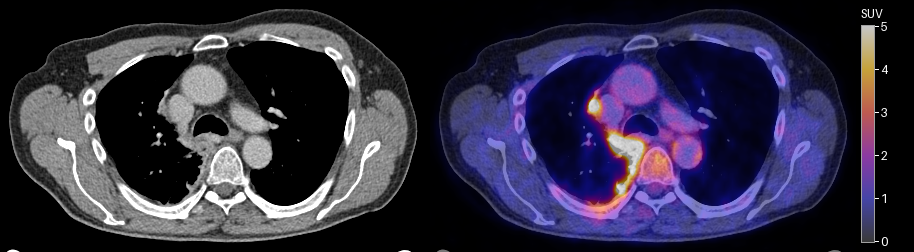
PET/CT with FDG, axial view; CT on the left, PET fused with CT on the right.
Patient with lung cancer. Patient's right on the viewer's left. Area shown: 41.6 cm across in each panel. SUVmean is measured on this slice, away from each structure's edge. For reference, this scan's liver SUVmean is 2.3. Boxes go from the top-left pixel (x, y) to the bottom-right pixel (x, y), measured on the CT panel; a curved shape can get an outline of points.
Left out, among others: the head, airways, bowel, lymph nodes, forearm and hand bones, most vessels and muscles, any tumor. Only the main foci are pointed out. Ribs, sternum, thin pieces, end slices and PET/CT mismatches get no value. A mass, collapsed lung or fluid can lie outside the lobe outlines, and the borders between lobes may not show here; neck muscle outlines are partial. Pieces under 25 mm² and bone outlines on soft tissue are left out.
Chest.
Left lower lobe (250, 150) to (329, 204): SUVmean about 0.5, well below the liver. Left upper lobe, (227, 41) to (346, 164), SUVmean about 0.4, well below the liver. The right upper lobe is at (96, 56) to (195, 203), SUVmean about 0.6, well below the liver. Aorta (183, 65) to (226, 104) and (243, 135) to (271, 167): SUVmean about 1.6, below the liver. The pulmonary artery is at (235, 110) to (260, 127). Left deep back muscles, (232, 204) to (262, 226), SUVmean about 0.9. Right deep back muscles (190, 204) to (222, 224): SUVmean about 1.4. Left scapula at outline (374, 141) (379, 142) (379, 147) (364, 161) (358, 182) (345, 198) (333, 205) (322, 217) (317, 218) (320, 211) (348, 192) (359, 175) (365, 148). Right scapula: outline (59, 138) (74, 143) (75, 169) (83, 189) (122, 223) (107, 223) (105, 213) (82, 191) (73, 173) (72, 154) (58, 143). Sternum at (195, 35) to (227, 49). The vertebrae (parts of two levels) are at (207, 147) to (245, 184) and (207, 192) to (217, 195) and (206, 195) to (245, 212), SUVmean about 2.8. Right ribs at (116, 56) to (142, 74) and (84, 90) to (94, 104) and (86, 115) to (94, 132) and (93, 141) to (105, 163) and outline (204, 183) (204, 192) (182, 218) (161, 217) (138, 209) (119, 188) (119, 185) (125, 185) (150, 204) (173, 207) (190, 198). The left ribs are at (261, 33) to (299, 46) and (326, 48) to (342, 60) and (343, 67) to (354, 87) and (344, 110) to (354, 144) and outline (246, 181) (258, 197) (281, 207) (299, 204) (326, 182) (331, 183) (319, 203) (311, 209) (270, 217) (246, 194) (243, 187).
An area of increased uptake lies in the chest, right of the midline, next to the right upper lobe and a right rib, covering (176, 130) to (216, 203); peak over SUV 5, where the scale ends. There is a focus of increased uptake in the chest, right of the midline, next to the right upper lobe (peak over SUV 5, where the scale ends), at (157, 95) to (171, 116).